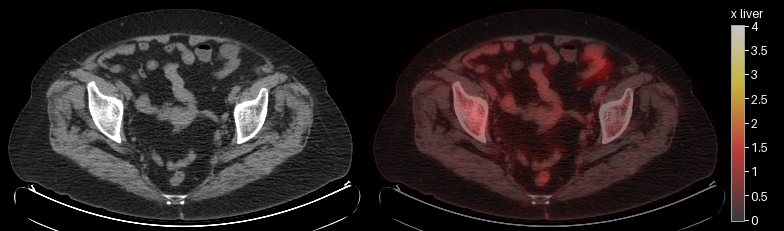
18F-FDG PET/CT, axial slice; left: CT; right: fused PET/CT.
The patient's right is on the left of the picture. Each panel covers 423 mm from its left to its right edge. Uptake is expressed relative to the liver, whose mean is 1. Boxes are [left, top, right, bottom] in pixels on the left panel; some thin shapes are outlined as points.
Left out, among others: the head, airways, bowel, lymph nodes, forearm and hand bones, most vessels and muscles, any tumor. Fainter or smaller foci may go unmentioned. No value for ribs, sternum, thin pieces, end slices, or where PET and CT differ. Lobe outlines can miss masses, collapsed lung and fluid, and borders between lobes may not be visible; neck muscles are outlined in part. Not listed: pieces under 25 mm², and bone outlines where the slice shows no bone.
The slice passes through the pelvis.
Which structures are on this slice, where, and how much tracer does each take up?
Outlined structures:
- Left external iliac or femoral artery: [232, 86, 239, 92]
- Right external iliac or femoral artery: [116, 81, 123, 88]
- Left external iliac or femoral vein: [227, 91, 235, 102]
- Right external iliac vein: [122, 86, 131, 98]
- Left gluteus maximus: [199, 147, 297, 196]; about 0.3 x liver
- Right gluteus maximus: outline 57,142 86,145 128,164 153,188 156,196 150,199 138,195 97,176 59,152; about 0.3 x liver
- Left gluteus medius: [260, 94, 309, 147]; about 0.3 x liver
- Right gluteus medius: [49, 94, 84, 143]; about 0.3 x liver
- Left gluteus minimus: outline 280,89 285,92 282,115 266,133 258,137 272,112 274,94; about 0.2 x liver
- Right gluteus minimus: [70, 87, 96, 130]; about 0.4 x liver
- Left iliopsoas muscle: [237, 75, 278, 100]; about 0.3 x liver
- Right iliopsoas muscle: [79, 73, 121, 97]; about 0.4 x liver
- Left iliac bone and acetabulum: [235, 88, 267, 143]; about 0.5 x liver
- Right iliac bone and acetabulum: [87, 82, 122, 142]; about 0.9 x liver
- Coccyx or lowest sacrum: [164, 195, 185, 203]